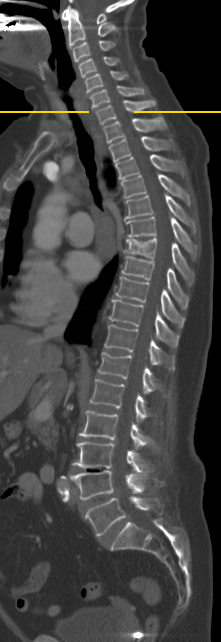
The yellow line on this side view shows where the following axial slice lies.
The slice is at C7.
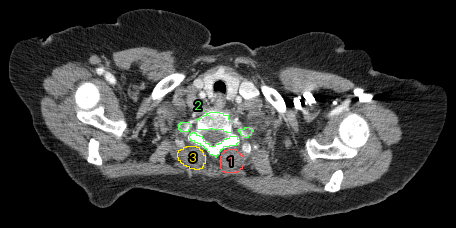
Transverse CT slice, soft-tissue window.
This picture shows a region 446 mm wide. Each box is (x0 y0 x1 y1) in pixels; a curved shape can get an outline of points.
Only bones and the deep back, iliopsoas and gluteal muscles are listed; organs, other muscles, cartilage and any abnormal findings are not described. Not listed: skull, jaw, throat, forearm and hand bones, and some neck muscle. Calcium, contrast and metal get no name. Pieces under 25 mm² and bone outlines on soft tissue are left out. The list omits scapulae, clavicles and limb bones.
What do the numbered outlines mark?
1: left deep back muscles
2: C7 vertebra
3: right deep back muscles
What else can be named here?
Part of T1: (243 144 249 151)